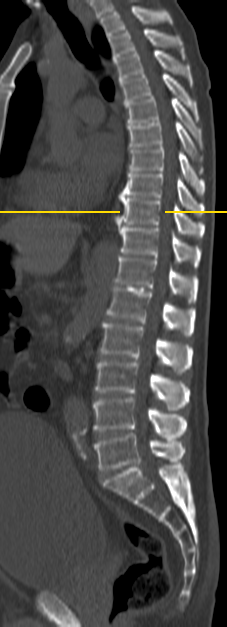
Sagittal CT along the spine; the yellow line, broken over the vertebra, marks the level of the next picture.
The line crosses the T10 vertebral body.
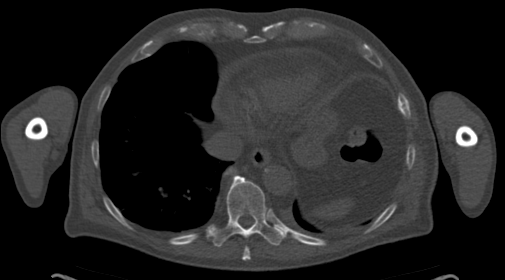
CT, axial slice, bone window.
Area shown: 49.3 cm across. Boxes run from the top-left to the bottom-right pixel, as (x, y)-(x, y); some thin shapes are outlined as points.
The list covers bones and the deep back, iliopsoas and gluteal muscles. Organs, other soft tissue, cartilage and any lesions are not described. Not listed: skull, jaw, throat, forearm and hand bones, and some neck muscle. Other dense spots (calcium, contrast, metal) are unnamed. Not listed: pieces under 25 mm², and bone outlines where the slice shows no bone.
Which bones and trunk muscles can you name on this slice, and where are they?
| Structure | Location |
|---|---|
| part of T9 | (243, 246)-(250, 259) |
| T10 vertebra | (212, 180)-(280, 245) |
| left 6th rib | (361, 43)-(380, 67) |
| left 7th rib | (398, 92)-(410, 116) |
| left 8th rib | (408, 145)-(414, 168) |
| left 9th rib | (366, 202)-(396, 232) |
| left 10th rib | outline (268, 210) (293, 231) (327, 242) (323, 245) (308, 244) (289, 235) (284, 237) (267, 218) |
| right 6th rib | (132, 43)-(147, 61) |
| right 7th rib | (98, 86)-(110, 108) |
| right 8th rib | (92, 140)-(97, 165) |
| right 9th rib | (103, 196)-(131, 228) |
| right 10th rib | (169, 234)-(197, 244) and (206, 226)-(214, 236) |
| left humerus | (455, 125)-(477, 147) |
| right humerus | (25, 117)-(47, 140) |
| left deep back muscles | (252, 240)-(308, 261) |
| right deep back muscles | (192, 239)-(240, 258) |